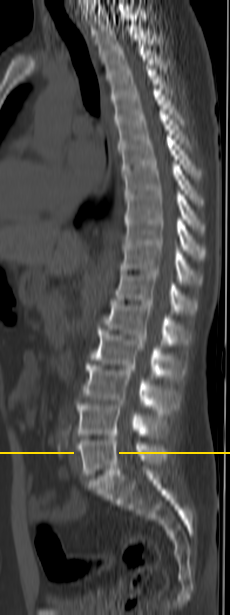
The yellow line on this side view shows where the following axial slice lies.
Level: L5.
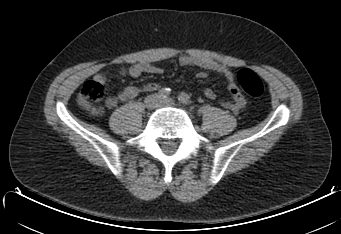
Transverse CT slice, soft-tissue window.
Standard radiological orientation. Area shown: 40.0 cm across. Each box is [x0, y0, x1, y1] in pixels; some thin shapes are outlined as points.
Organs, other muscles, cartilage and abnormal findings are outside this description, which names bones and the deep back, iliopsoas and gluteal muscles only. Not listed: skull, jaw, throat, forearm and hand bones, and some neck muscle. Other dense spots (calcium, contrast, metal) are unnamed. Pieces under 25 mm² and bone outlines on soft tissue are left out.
| Structure | Location |
|---|---|
| L5 | outline 164,108 174,108 185,113 194,131 206,140 192,144 190,151 172,165 169,181 165,180 165,165 159,158 148,152 143,144 128,142 144,131 156,111 |
| left iliac bone | outline 282,105 288,110 286,122 244,144 231,158 220,178 213,182 211,173 217,149 259,132 |
| right iliac bone | outline 59,102 80,126 116,146 120,171 118,174 114,174 92,144 60,118 57,111 |
| left paraspinal muscles | [174, 163, 208, 200] |
| right paraspinal muscles | [123, 155, 163, 197] |
| left gluteus medius | outline 278,128 282,134 267,153 237,172 227,171 241,149 |
| right gluteus medius | outline 63,128 70,129 88,142 101,157 103,165 96,166 81,155 63,134 |
| left psoas muscle | [200, 106, 233, 135] |
| left iliopsoas muscle | [223, 130, 249, 143] |
| right psoas muscle | [110, 102, 144, 134] |
| right iliacus muscle | [79, 121, 107, 137] |